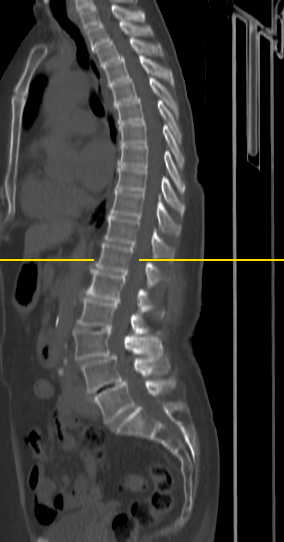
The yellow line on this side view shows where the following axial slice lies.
The slice is at T12.
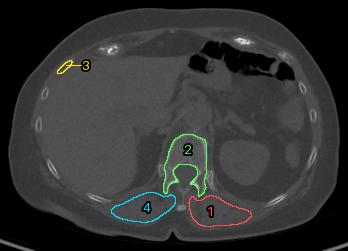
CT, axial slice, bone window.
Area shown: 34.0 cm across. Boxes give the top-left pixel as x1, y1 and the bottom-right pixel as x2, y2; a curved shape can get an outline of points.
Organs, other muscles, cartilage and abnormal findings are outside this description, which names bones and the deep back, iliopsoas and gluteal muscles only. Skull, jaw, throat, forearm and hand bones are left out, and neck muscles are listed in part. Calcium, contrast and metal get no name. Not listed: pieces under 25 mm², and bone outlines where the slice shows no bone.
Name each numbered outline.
1: left deep back muscles
2: T12 vertebra
3: right 7th rib
4: right deep back muscles
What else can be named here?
Part of T11: x1=178 y1=204 x2=184 y2=210
Left 7th rib: x1=280 y1=53 x2=292 y2=63
Left 8th rib: x1=299 y1=82 x2=305 y2=93
Left 9th rib: x1=310 y1=109 x2=316 y2=121
Left 10th rib: x1=308 y1=148 x2=316 y2=167
Left 11th rib: x1=266 y1=194 x2=285 y2=205
Left 12th rib: x1=207 y1=172 x2=213 y2=187
Right 8th rib: x1=41 y1=88 x2=47 y2=99
Right 9th rib: x1=35 y1=117 x2=41 y2=131
Right 10th rib: x1=47 y1=160 x2=58 y2=178
Right 11th rib: x1=87 y1=193 x2=109 y2=202